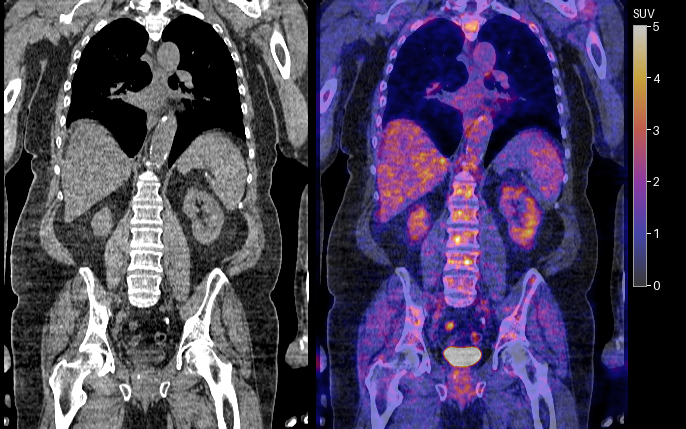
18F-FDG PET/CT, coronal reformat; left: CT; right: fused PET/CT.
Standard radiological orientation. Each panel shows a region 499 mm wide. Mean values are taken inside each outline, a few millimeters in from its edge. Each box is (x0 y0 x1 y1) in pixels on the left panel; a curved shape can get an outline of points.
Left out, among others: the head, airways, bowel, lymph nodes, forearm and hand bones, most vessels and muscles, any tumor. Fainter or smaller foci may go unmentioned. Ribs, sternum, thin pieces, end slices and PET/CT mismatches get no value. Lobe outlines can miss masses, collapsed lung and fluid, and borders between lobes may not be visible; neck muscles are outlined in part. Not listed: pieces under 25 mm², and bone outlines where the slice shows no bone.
The plane lies in the back part of the trunk.
The urinary bladder is at (128 348 163 364), peak over SUV 5, where the scale ends. Left kidney, (183 187 223 243), SUVmean about 2.6. Right kidney, (91 208 111 235), SUVmean about 2.8. The liver is at (61 120 129 222), SUVmean about 2.4. Left lower lobe, (168 77 244 166) and (169 75 177 87) and (183 88 189 91), SUVmean about 0.3. The right lower lobe is at (66 62 151 156), SUVmean about 0.5. The left upper lobe is at (162 15 237 91), SUVmean about 0.5. Right upper lobe (72 19 147 87): SUVmean about 0.6. Spleen (177 133 246 209): SUVmean about 1.6. The left atrium is at (135 90 163 110), SUVmean about 1.9. The aorta is at (150 114 177 166) and (157 43 179 70), SUVmean about 1.8. Left iliac vein: (167 307 170 310). The pulmonary artery is at (181 73 191 85). The left gluteus medius is at (220 285 246 353), SUVmean about 1.4. The right gluteus medius is at (44 274 83 366), SUVmean about 1.3. Left gluteus minimus, (209 305 229 357), SUVmean about 1.1. Right gluteus minimus, outline 84,313 87,315 87,325 81,344 62,361 60,356 70,346 77,324, SUVmean about 1.5. The left iliopsoas is at (162 204 205 317), SUVmean about 1.0. The right psoas is at (105 208 130 284), SUVmean about 1.1. Right iliopsoas: (96 279 107 302). The left ilium and acetabulum are at outline 214,268 218,268 226,277 226,280 215,294 209,311 207,334 212,344 210,347 194,347 185,355 183,353 181,366 177,368 176,358 185,322 187,318 193,316 203,301 207,289 208,275, SUVmean about 1.6. Left inferior pubic (ischiopubic) ramus (159 380 168 396): SUVmean about 2.0. Right ilium and acetabulum, (80 268 114 374), SUVmean about 1.6. The right inferior pubic (ischiopubic) ramus is at (119 384 129 400), SUVmean about 1.4. The sacrum is at (129 296 156 306), SUVmean about 1.7. Left femur (186 345 239 428): SUVmean about 0.8. The right femur is at (49 348 102 428), SUVmean about 1.1. The left humerus is at (271 30 289 80) and (260 0 268 8), SUVmean about 1.1. Right humerus (4 77 20 111): SUVmean about 1.3. The left scapula is at (227 0 260 18), SUVmean about 1.6. The right scapula is at outline 79,0 92,1 84,1 81,5 77,6 74,9 68,23 65,21 60,21 60,15 62,13 70,13, SUVmean about 1.1. Vertebrae (parts of 10 levels) (144 0 151 3) and (158 0 168 3) and (130 0 149 10) and outline 171,0 179,0 179,1 178,2 178,3 176,3 175,4 175,5 174,5 173,6 171,6 170,7 170,8 167,8 166,9 166,10 164,10 163,11 163,12 161,12 160,13 160,14 161,15 162,15 163,18 150,18 149,15 152,15 152,16 153,17 156,17 157,16 157,15 159,15 161,12 161,4 166,4 167,3 167,2 170,2 171,1 and (146 21 162 36) and (152 36 158 40) and (146 163 149 166) and (139 170 156 179) and (134 182 160 199) and (130 206 161 222) and (130 229 162 246) and (127 251 161 271) and (127 274 160 293): SUVmean about 2.6. Right ribs at (137 17 144 23) and (94 21 105 31) and (82 36 88 44) and (74 51 79 59) and (70 64 76 74) and (63 81 69 89) and (63 96 68 106) and (61 116 64 126) and (56 137 60 147) and (54 165 58 173) and (58 191 62 198). Left ribs at outline 177,2 182,2 185,6 195,9 201,13 203,18 199,18 198,16 190,14 189,12 183,12 180,8 176,8 175,6 and (165 17 168 23) and (213 24 221 31) and (223 37 229 46) and (230 52 237 61) and (236 67 241 76) and (238 84 243 95) and (241 103 246 113) and (244 127 248 138) and (249 150 253 158) and (247 174 250 181) and (239 202 241 207).
Increased uptake in or close to the left kidney lies at (210 230 214 233); peak SUV 4.6 in this picture.